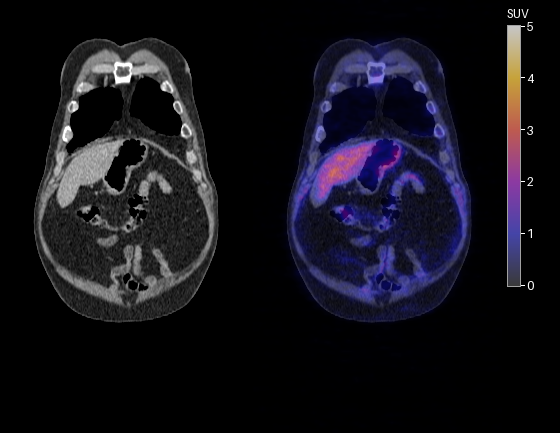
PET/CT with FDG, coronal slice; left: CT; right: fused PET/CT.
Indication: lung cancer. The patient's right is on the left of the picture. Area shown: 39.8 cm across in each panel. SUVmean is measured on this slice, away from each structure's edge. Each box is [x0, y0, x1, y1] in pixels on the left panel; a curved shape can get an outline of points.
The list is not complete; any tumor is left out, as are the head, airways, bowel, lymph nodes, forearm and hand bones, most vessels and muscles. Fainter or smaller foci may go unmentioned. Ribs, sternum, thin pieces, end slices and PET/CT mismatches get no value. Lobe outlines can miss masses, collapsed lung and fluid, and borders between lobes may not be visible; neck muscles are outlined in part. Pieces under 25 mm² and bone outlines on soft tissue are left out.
The plane lies in the front part of the trunk.
[{"structure": "liver", "location": "[56, 139, 123, 207]", "uptake": "mean SUV 2.0"}, {"structure": "middle lobe of the right lung", "location": "[67, 103, 121, 151]", "uptake": "mean SUV 0.2"}, {"structure": "upper lobe of the left lung", "location": "[131, 79, 180, 134]", "uptake": "mean SUV 0.2"}, {"structure": "upper lobe of the right lung", "location": "[79, 88, 121, 104]"}, {"structure": "stomach with its contents", "location": "[103, 139, 147, 194]", "uptake": "mean SUV 1.1"}, {"structure": "sternum", "location": "[114, 62, 131, 83]"}, {"structure": "right rib", "location": "[63, 127, 69, 132]"}, {"structure": "left ribs", "location": "[173, 101, 181, 111] and [181, 124, 190, 136]"}]